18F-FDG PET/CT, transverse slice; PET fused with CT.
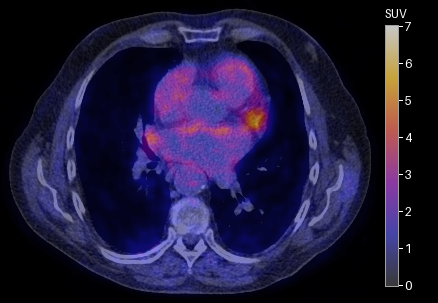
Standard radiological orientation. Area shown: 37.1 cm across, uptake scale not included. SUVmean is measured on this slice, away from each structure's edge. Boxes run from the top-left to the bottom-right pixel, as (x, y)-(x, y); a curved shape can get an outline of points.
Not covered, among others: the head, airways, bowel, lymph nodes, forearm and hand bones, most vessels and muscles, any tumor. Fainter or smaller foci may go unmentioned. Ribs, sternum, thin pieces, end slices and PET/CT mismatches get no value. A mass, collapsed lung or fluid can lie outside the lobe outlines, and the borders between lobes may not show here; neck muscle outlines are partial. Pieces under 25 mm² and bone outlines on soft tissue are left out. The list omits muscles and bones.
Chest.
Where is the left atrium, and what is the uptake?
At (164, 123)-(246, 167); mean SUV 2.0.
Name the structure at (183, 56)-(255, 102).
Right ventricle, mean SUV 2.4.
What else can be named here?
Upper lobe of the right lung: outline (133, 48) (171, 50) (180, 58) (170, 62) (152, 50) (95, 76) (116, 54) and (81, 176)-(98, 187)
Right atrium: (155, 73)-(185, 118); mean SUV 2.7
Upper lobe of the left lung: (236, 42)-(308, 199); mean SUV 0.5
Lower lobe of the right lung: (84, 162)-(169, 252); mean SUV 0.6
Middle lobe of the right lung: (75, 51)-(172, 175); mean SUV 0.4
Lower lobe of the left lung: (210, 186)-(299, 253); mean SUV 0.7
Aorta: (183, 88)-(222, 122) and (173, 165)-(205, 195); mean SUV 1.7
A focus of increased uptake lies in the chest, right of the midline, at (145, 130)-(154, 146); SUV up to 4.2 here.